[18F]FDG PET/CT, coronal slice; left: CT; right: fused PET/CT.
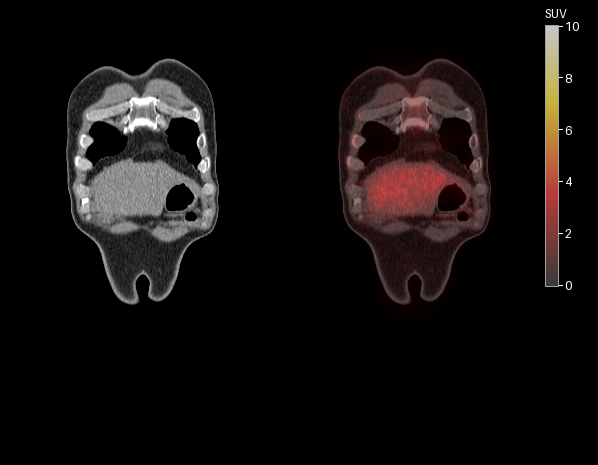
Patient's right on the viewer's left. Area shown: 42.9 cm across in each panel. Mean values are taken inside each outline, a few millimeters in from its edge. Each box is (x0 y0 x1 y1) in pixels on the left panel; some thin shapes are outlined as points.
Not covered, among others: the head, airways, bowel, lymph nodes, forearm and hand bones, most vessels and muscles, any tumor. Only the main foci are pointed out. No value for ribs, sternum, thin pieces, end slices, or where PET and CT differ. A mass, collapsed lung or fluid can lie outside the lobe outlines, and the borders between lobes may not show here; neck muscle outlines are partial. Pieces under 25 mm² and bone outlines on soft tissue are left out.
The plane lies in the front part of the trunk.
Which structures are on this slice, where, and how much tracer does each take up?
On this slice:
- Liver: (92 159 184 215); SUVmean 2.5
- Right middle lobe: (87 124 124 162); SUVmean 0.3
- Left upper lobe: (167 118 199 164); SUVmean 0.3
- Stomach: (164 182 197 211); SUVmean 0.6
- Sternum: (128 96 157 130)
- Right ribs: (80 139 82 145) and (75 157 77 164)
- Left ribs: (193 109 199 121) and (197 135 204 147) and (203 159 209 170)